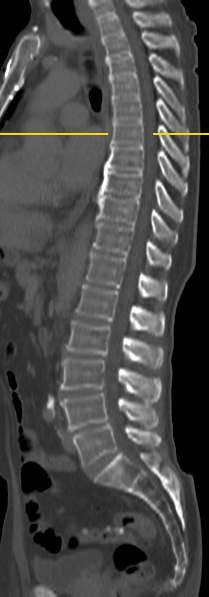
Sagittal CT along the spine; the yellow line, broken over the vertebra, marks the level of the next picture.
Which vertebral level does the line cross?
The slice is at T7.
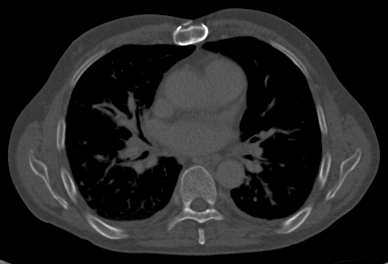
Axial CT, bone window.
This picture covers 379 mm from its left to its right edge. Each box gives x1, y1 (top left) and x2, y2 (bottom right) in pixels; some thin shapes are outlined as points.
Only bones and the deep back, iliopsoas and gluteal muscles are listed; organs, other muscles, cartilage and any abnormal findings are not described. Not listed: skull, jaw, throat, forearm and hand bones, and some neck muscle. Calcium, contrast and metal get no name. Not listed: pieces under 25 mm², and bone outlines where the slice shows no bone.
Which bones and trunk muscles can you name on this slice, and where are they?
Part of T6: x1=198 y1=229 x2=203 y2=243. T7 vertebra at x1=166 y1=166 x2=223 y2=229. The left 4th rib is at x1=271 y1=42 x2=307 y2=77. Left 5th rib at x1=317 y1=107 x2=327 y2=134. Left 6th rib at x1=319 y1=155 x2=330 y2=187. Left 7th rib at x1=277 y1=207 x2=310 y2=232. Right 4th rib: x1=71 y1=51 x2=102 y2=86. Right 5th rib: x1=57 y1=119 x2=64 y2=150. The right 6th rib is at x1=62 y1=170 x2=76 y2=203. Right 7th rib at x1=88 y1=215 x2=127 y2=238 and x1=174 y1=196 x2=178 y2=204. Sternum: x1=173 y1=23 x2=207 y2=44. Left scapula at outline 357,150 360,151 358,162 345,176 333,196 326,198 339,180 342,162. Right scapula: outline 31,152 33,157 46,167 51,189 66,202 67,207 52,195 44,180 31,168 29,163. Left deep back muscles: x1=206 y1=222 x2=244 y2=241. The right deep back muscles are at x1=157 y1=222 x2=195 y2=241.